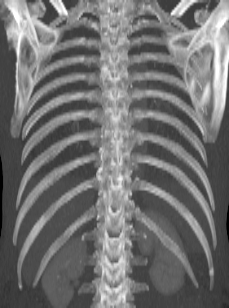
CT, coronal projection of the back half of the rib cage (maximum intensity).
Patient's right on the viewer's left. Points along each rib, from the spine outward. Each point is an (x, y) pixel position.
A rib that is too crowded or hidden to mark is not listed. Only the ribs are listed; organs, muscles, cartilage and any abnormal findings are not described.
Right 1st rib: (88, 2)
Right 2nd rib: (88, 11) (66, 15)
Right 3rd rib: (86, 23) (64, 28)
Right 4th rib: (85, 42) (64, 45)
Right 5th rib: (85, 59) (64, 63) (43, 73)
Right 6th rib: (85, 77) (64, 80) (43, 91)
Right 7th rib: (85, 94) (64, 98) (44, 110)
Right 8th rib: (86, 114) (65, 118) (45, 130)
Right 9th rib: (86, 135) (65, 143) (45, 157)
Right 10th rib: (86, 159) (65, 169) (44, 183)
Right 11th rib: (85, 184) (64, 198) (43, 219)
Right 12th rib: (85, 217) (63, 237) (42, 265)
Left 1st rib: (147, 2)
Left 2nd rib: (145, 12) (184, 29)
Left 3rd rib: (144, 23)
Left 4th rib: (143, 39) (163, 41)
Left 5th rib: (143, 57) (164, 58)
Left 6th rib: (143, 74) (164, 77) (184, 88)
Left 7th rib: (143, 93) (164, 95) (185, 108)
Left 8th rib: (144, 113) (165, 117) (186, 132)
Left 9th rib: (145, 137) (165, 143) (186, 158)
Left 10th rib: (144, 158) (165, 166) (186, 181)
Left 11th rib: (144, 184) (164, 195) (185, 212)
Left 12th rib: (143, 218) (163, 237) (184, 259)